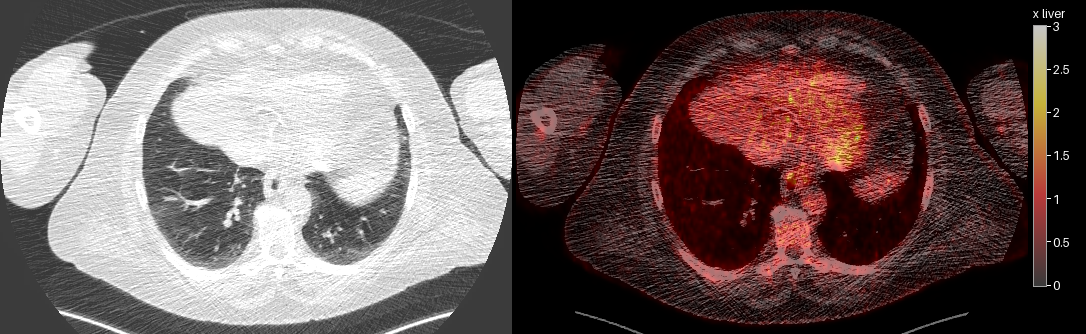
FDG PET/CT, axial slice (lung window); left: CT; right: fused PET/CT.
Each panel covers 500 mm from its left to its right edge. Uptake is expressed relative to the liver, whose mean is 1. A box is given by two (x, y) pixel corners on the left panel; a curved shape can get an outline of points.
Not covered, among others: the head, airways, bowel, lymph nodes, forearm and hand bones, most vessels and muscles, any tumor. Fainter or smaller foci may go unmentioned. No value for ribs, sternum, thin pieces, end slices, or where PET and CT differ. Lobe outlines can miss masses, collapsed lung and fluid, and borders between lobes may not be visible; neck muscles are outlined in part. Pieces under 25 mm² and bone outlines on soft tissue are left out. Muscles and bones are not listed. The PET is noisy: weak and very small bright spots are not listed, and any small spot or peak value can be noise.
Level of the lung bases and upper abdomen.
| Structure | Location | Uptake |
|---|---|---|
| liver | (179, 86)-(243, 148) | here 0.9 times the whole liver's mean |
| left lower lobe | (301, 138)-(409, 264) | mean uptake 0.2 times the liver's |
| right lower lobe | (144, 141)-(263, 269) | mean uptake 0.3 times the liver's |
| right middle lobe | (143, 73)-(206, 177) | mean uptake 0.4 times the liver's |
| left upper lobe | (388, 109)-(404, 137) | - |
| myocardium | (300, 126)-(338, 162) | mean uptake 1.4 times the liver's |
| right ventricle | (260, 79)-(344, 127) | mean uptake 0.9 times the liver's |
| aorta | (284, 187)-(311, 217) | mean uptake 0.9 times the liver's |
| inferior vena cava | (229, 140)-(263, 166) | mean uptake 1.0 times the liver's |